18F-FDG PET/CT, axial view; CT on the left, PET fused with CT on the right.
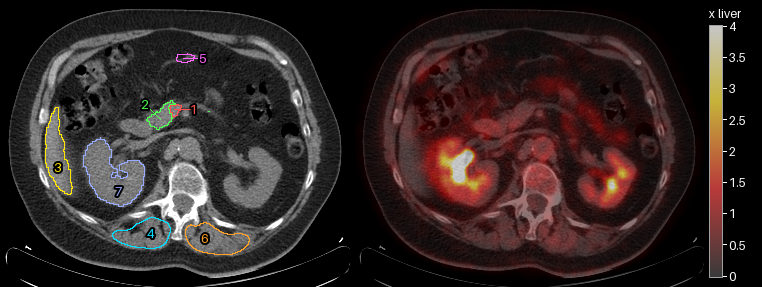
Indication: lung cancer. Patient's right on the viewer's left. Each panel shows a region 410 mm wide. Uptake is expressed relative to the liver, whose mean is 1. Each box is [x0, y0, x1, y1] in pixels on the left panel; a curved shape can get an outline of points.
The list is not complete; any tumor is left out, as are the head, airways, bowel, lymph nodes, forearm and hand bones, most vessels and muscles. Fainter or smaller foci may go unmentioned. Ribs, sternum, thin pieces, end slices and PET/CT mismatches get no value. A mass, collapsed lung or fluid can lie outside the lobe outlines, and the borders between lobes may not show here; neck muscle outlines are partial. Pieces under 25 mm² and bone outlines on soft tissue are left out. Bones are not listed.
Abdominal level.
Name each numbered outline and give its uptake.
1: portal and splenic vein
2: pancreas, mean uptake 0.7 times the liver's
3: liver
4: right deep back muscles, mean uptake 0.4 times the liver's
5: stomach
6: left deep back muscles, mean uptake 0.5 times the liver's
7: right kidney, mean uptake 2.1 times the liver's
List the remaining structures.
Left adrenal gland: [215, 139, 221, 143]
Left kidney: [223, 148, 281, 207]; mean uptake 1.6 times the liver's
Aorta: [177, 136, 199, 158]; mean uptake 0.8 times the liver's
Inferior vena cava: [149, 134, 161, 140]
Right psoas: [155, 181, 162, 193]
On PET there is increased uptake at [252, 177, 263, 195] and [264, 168, 273, 178], in or next to the left kidney (brightest of these: peak above 4 times the liver's mean, the top of the scale). Increased uptake in or close to the right kidney lies at [86, 149, 128, 190]; peak above 4 times the liver's mean, the top of the scale.